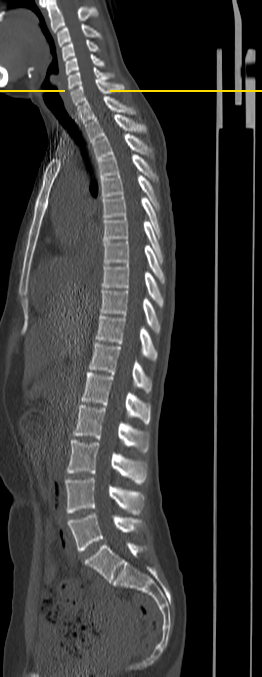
The yellow line on this side view shows where the following axial slice lies.
Level: C7.
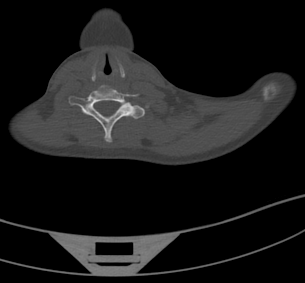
CT, axial slice, bone window.
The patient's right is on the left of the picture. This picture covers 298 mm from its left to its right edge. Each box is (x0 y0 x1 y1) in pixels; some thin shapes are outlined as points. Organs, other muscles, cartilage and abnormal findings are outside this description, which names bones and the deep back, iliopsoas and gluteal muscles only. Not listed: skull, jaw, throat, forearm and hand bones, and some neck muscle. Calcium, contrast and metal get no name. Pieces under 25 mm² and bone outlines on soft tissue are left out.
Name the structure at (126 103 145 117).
Part of T1.
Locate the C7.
Outline 104,89 135,95 124,96 121,102 104,99 92,105 102,117 108,118 126,103 129,114 115,120 109,131 109,141 97,119 69,102 70,95 86,98 93,91.
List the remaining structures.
Left paraspinal muscles: (113 120 141 144)
Left clavicle: (262 85 273 98)
Right paraspinal muscles: (75 118 100 142)